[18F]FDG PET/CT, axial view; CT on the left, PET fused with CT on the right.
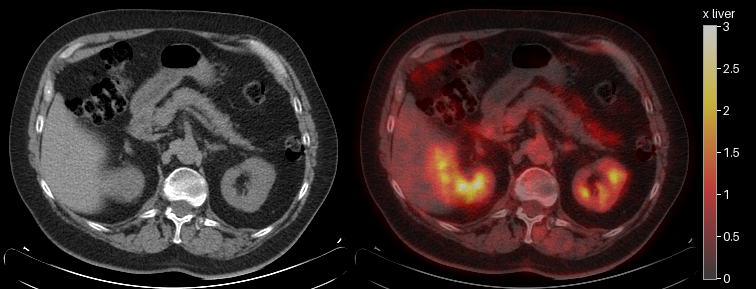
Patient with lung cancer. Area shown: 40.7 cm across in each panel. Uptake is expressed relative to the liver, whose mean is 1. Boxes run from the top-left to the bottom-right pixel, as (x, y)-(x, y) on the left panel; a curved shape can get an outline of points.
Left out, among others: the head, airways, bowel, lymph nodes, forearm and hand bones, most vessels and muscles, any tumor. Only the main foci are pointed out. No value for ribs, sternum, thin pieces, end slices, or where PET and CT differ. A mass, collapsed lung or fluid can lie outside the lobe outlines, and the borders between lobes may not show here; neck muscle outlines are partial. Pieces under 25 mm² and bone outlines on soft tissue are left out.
Abdomen.
| Structure | Location | Uptake |
|---|---|---|
| left adrenal gland | (206, 142)-(225, 150) | - |
| left kidney | (221, 158)-(275, 212) | mean uptake 1.3 times the liver's |
| right kidney | (102, 167)-(143, 200) | - |
| liver | (40, 92)-(109, 213) | mean uptake on this slice 0.6 times the whole liver's mean outside the focus |
| pancreas | outline (181, 87) (192, 88) (207, 97) (208, 102) (228, 117) (233, 130) (246, 138) (253, 149) (231, 143) (216, 134) (209, 119) (192, 104) (179, 107) (174, 113) (167, 111) (160, 114) (157, 117) (159, 123) (153, 125) (151, 115) | mean uptake 0.3 times the liver's |
| stomach | (139, 42)-(215, 104) | mean uptake 0.1 times the liver's |
| aorta | (176, 140)-(199, 163) | mean uptake 0.8 times the liver's |
| inferior vena cava | (148, 135)-(160, 140) | - |
| portal and splenic vein | (186, 108)-(214, 132) and (158, 112)-(173, 125) | - |
| left deep back muscles | (183, 226)-(242, 257) | mean uptake 0.5 times the liver's |
| right deep back muscles | (113, 221)-(171, 251) | mean uptake 0.4 times the liver's |
| vertebrae (parts of two levels) | (164, 168)-(203, 195) and (171, 193)-(205, 205) and (166, 208)-(170, 213) and outline (169, 214) (173, 214) (179, 219) (188, 215) (191, 216) (191, 218) (188, 221) (183, 222) (179, 228) (179, 242) (174, 241) (176, 225) (168, 217) | - |
| right ribs | (36, 116)-(42, 131) and (41, 180)-(52, 197) and (141, 209)-(157, 217) and (87, 222)-(106, 231) | - |
| left ribs | (294, 98)-(301, 112) and (304, 133)-(309, 144) and (299, 183)-(307, 198) and (203, 219)-(217, 225) and (252, 227)-(272, 237) | - |
Increased uptake in or close to the left kidney lies at (260, 173)-(264, 181); peak uptake 2.2 times the liver's mean. Increased uptake in or close to the right kidney lies at (106, 175)-(131, 194); peak uptake 2.9 times the liver's mean.
Focal uptake over the liver, at (88, 162)-(93, 168): peak uptake 2.2 times the liver's mean.